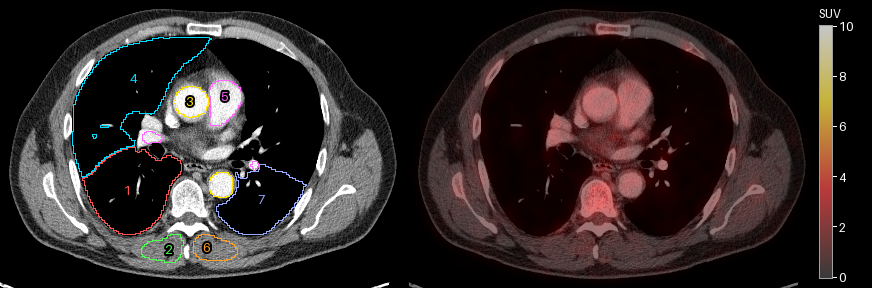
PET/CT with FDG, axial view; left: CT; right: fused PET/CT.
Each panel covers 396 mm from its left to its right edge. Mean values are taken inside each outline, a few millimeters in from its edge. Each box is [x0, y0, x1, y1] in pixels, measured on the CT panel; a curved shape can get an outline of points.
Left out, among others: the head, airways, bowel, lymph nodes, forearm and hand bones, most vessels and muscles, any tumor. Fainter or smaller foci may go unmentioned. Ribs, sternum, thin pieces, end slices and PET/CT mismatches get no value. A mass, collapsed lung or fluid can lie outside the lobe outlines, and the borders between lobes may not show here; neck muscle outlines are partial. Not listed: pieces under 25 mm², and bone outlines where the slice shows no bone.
Chest.
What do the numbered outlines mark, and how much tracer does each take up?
1: right lower lobe, SUVmean about 0.4
2: right deep back muscles, SUVmean about 0.9
3: aorta, SUVmean about 1.9
4: right upper lobe, SUVmean about 0.3
5: pulmonary artery, SUVmean about 2.0
6: left deep back muscles, SUVmean about 0.7
7: left lower lobe, SUVmean about 0.5
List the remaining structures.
Right middle lobe: [121, 112, 143, 139]
Left upper lobe: [209, 38, 322, 183]; SUVmean about 0.4
Left scapula: [302, 185, 354, 233]
Right scapula: outline 48,174 52,175 53,187 59,203 69,215 85,226 86,231 76,226 57,202 45,192 43,179
Sternum: [187, 23, 221, 35]
Vertebrae (parts of two levels): [172, 180, 205, 216] and [169, 222, 208, 235] and [184, 246, 188, 257]; SUVmean about 2.9
Right ribs: [76, 60, 92, 85] and [64, 114, 71, 137] and [70, 161, 83, 207]
Left ribs: [321, 95, 328, 123] and [316, 149, 325, 174] and [287, 189, 311, 227] and [206, 212, 215, 227]